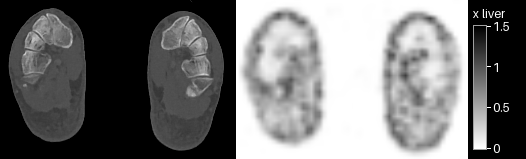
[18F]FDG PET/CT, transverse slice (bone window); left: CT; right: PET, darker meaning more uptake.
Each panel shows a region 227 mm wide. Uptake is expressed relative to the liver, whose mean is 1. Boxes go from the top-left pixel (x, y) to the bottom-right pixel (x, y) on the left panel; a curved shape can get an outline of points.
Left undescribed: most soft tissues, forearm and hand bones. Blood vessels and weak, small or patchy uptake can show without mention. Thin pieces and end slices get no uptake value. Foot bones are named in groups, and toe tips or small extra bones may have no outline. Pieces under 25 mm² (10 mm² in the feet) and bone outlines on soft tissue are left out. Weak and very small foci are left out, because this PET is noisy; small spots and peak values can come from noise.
The slice passes through the ankles or feet.
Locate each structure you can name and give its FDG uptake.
The left tarsal bones are at (161, 15) to (212, 97), mean uptake 0.2 times the liver's. The right tarsal bones are at (23, 12) to (72, 85), mean uptake 0.2 times the liver's.